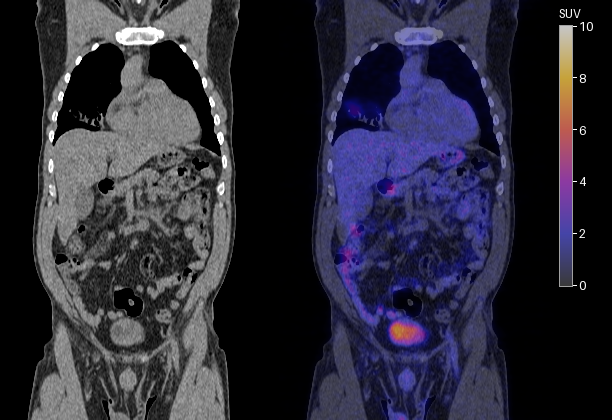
FDG PET/CT, coronal reformat; left: CT; right: fused PET/CT.
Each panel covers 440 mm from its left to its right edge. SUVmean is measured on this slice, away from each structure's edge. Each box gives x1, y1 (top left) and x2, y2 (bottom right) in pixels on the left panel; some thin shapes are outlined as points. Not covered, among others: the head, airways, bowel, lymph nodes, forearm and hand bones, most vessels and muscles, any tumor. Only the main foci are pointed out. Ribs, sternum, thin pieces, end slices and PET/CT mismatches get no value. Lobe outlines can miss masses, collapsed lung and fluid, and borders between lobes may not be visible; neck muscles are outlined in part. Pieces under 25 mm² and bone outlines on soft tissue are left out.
The plane lies in the front part of the trunk.
Anatomy and uptake:
- Urinary bladder: x1=110 y1=322 x2=139 y2=344; peak SUV 7.5 in this picture
- Gallbladder: x1=76 y1=186 x2=92 y2=218; SUVmean 1.6, below the liver
- Liver: outline 71,129 85,129 91,133 104,131 105,133 116,133 126,137 136,137 145,141 165,144 170,149 165,149 149,156 131,173 125,173 124,175 109,175 105,173 102,179 91,183 89,186 78,186 75,193 77,216 75,228 69,234 64,245 62,245 57,228 59,201 53,156 55,142 58,137; SUVmean 1.9
- Right lower lobe: outline 62,122 81,122 82,124 98,128 91,130 83,126 74,126 73,128 64,130 53,141 58,124
- Right middle lobe: x1=57 y1=92 x2=113 y2=123 and x1=91 y1=112 x2=95 y2=115; SUVmean 0.8, below the liver
- Left upper lobe: outline 165,41 171,41 179,47 180,51 186,54 200,77 202,91 209,103 212,132 218,142 219,151 215,151 201,143 201,124 199,123 196,109 191,103 183,96 174,93 164,80 152,76 149,72 152,47; SUVmean 0.5, well below the liver
- Right upper lobe: x1=65 y1=45 x2=122 y2=95; SUVmean 0.5, well below the liver
- Pancreas: x1=114 y1=169 x2=159 y2=196; SUVmean 1.4, below the liver
- Stomach: x1=157 y1=148 x2=186 y2=166 and x1=107 y1=191 x2=113 y2=194; SUVmean 2.2; within 1 cm of its outline or inside it: peak SUV 4.3 in this picture
- Myocardium: outline 172,96 186,101 195,112 200,124 200,132 194,140 171,140 165,134 159,132 155,126 155,112 160,103; SUVmean 1.7, similar to the liver
- Right atrium: x1=105 y1=92 x2=130 y2=132; SUVmean 1.4, below the liver
- Left ventricle: x1=165 y1=103 x2=195 y2=138; SUVmean 1.6, below the liver
- Right ventricle: x1=126 y1=84 x2=171 y2=141; SUVmean 1.5, below the liver
- Aorta: x1=121 y1=56 x2=140 y2=93; SUVmean 1.7, similar to the liver
- Left external iliac or femoral artery: x1=170 y1=337 x2=178 y2=361
- Left femoral vein: x1=168 y1=351 x2=170 y2=359
- Portal and splenic vein: x1=109 y1=156 x2=114 y2=158
- Pulmonary artery: x1=147 y1=77 x2=162 y2=83
- Left iliopsoas: x1=184 y1=313 x2=197 y2=350
- Sternum: x1=121 y1=26 x2=156 y2=44
- Right ribs: x1=91 y1=43 x2=97 y2=50 and x1=76 y1=56 x2=80 y2=65 and x1=64 y1=73 x2=69 y2=81 and x1=58 y1=92 x2=62 y2=100 and x1=52 y1=112 x2=56 y2=121 and x1=48 y1=131 x2=53 y2=140 and x1=48 y1=159 x2=52 y2=171
- Left ribs: x1=180 y1=45 x2=186 y2=51 and x1=193 y1=60 x2=197 y2=68 and x1=202 y1=79 x2=206 y2=87 and x1=209 y1=97 x2=214 y2=106 and x1=213 y1=114 x2=218 y2=125 and x1=217 y1=133 x2=222 y2=143 and x1=222 y1=156 x2=226 y2=166 and x1=218 y1=182 x2=223 y2=192
A focus of increased uptake lies in the right lung field, in or next to the right middle lobe, at x1=71 y1=105 x2=79 y2=113; peak SUV 2.9 in this picture.
Further areas of uptake in the abdomen or pelvis: x1=68 y1=251 x2=69 y2=254; peak SUV 4.2 in this picture.